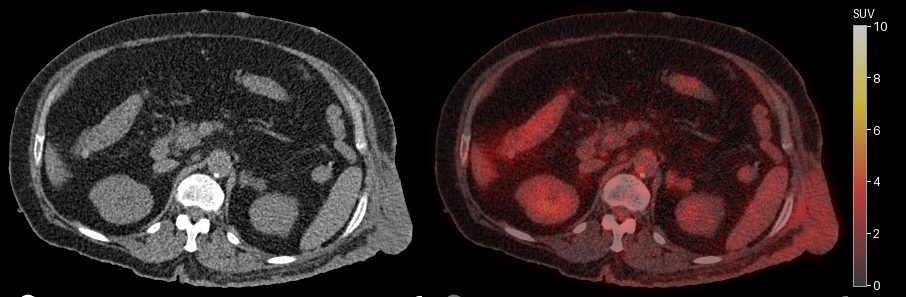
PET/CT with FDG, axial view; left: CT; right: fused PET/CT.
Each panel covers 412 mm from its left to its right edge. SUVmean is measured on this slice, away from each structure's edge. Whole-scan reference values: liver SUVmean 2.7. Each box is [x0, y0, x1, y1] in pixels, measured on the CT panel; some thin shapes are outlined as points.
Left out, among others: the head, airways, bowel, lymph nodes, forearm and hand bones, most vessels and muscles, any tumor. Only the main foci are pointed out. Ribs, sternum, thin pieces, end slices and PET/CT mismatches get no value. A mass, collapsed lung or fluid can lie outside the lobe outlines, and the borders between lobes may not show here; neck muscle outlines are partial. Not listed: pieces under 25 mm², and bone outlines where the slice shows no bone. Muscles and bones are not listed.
Abdomen.
[{"structure": "left adrenal", "location": "[239, 171, 263, 188]"}, {"structure": "left kidney", "location": "[248, 192, 298, 236]", "uptake": "mean SUV 2.1, below the liver"}, {"structure": "right kidney", "location": "[90, 174, 152, 224]", "uptake": "mean SUV 3.0, similar to the liver"}, {"structure": "liver", "location": "[45, 145, 69, 185]"}, {"structure": "pancreas", "location": "[168, 122, 201, 148]", "uptake": "mean SUV 1.7, below the liver"}, {"structure": "spleen", "location": "[301, 166, 361, 248]", "uptake": "mean SUV 2.1, below the liver"}, {"structure": "aorta", "location": "[207, 149, 230, 176]", "uptake": "mean SUV 2.3, similar to the liver"}, {"structure": "IVC", "location": "[153, 159, 178, 171]"}, {"structure": "portal or splenic vein", "location": "[201, 123, 212, 133]"}]
Increased uptake in or close to the right kidney lies at [115, 200, 130, 209]; SUV up to 4.5 here.